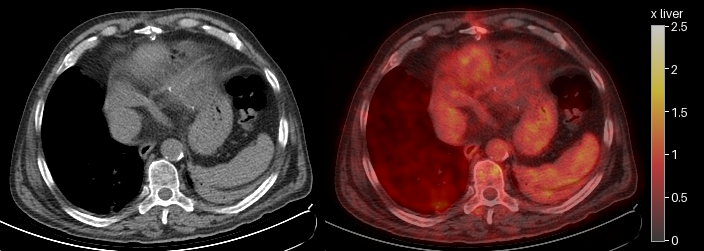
18F-FDG PET/CT, axial slice; CT on the left, PET fused with CT on the right.
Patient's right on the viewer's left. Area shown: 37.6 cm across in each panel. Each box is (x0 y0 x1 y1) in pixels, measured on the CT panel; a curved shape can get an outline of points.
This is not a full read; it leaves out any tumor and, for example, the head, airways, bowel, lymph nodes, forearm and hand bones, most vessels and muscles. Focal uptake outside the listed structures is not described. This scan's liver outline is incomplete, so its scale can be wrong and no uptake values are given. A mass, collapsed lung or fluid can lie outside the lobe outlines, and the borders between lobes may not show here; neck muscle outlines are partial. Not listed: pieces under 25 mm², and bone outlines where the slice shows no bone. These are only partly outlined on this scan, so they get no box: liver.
Lower chest and upper abdomen.
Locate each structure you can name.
Anatomy:
Right lower lobe: (42 110 142 214)
Right middle lobe: (42 68 104 128)
Spleen: (193 133 273 186)
Stomach: (189 89 232 154) and (174 43 197 61)
Myocardium: (163 83 196 110)
Right atrium: (105 80 145 139)
Right ventricle: (134 70 176 92)
Aorta: (161 138 183 160)
Inferior vena cava: (110 130 129 142) and (133 126 138 137)
Left deep back muscles: (169 207 207 227)
Right deep back muscles: (127 208 160 231)
Vertebrae (parts of two levels): (139 160 192 213) and (162 209 167 222)
Right ribs: (57 65 65 74) and (36 102 42 130) and (38 161 53 188) and (141 185 148 197) and (69 211 116 226)
Left ribs: (265 70 279 91) and (279 121 287 146) and outline 270,177 275,177 270,186 248,206 233,213 216,211 232,207 247,199